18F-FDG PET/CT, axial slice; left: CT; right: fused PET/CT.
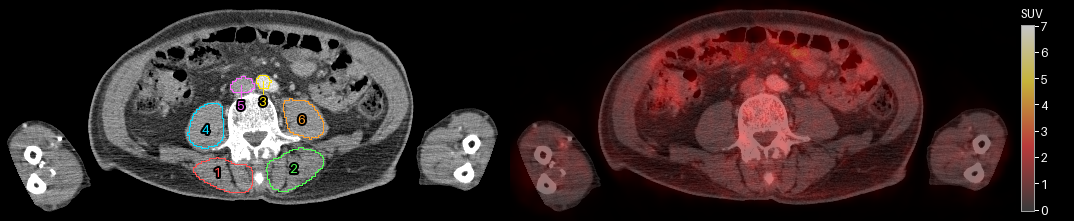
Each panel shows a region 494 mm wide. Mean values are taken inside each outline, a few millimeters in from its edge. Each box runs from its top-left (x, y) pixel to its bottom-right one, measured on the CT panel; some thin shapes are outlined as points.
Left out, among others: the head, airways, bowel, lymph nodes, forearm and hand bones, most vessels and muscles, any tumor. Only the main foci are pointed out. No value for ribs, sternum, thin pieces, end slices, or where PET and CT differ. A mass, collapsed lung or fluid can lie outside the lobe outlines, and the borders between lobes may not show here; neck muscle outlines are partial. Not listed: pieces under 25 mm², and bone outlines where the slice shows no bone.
The slice passes through the abdomen.
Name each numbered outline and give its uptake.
1: right deep back muscles, SUVmean 1.0
2: left deep back muscles, SUVmean 0.8
3: aorta
4: right psoas, SUVmean 0.7
5: inferior vena cava, SUVmean 1.9
6: left psoas, SUVmean 0.9
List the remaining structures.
Left common iliac artery: (269, 81) to (277, 91)
Vertebrae (parts of two levels): (226, 95) to (298, 160) and (239, 149) to (249, 159) and (263, 149) to (268, 157) and (253, 173) to (262, 182); SUVmean 2.0